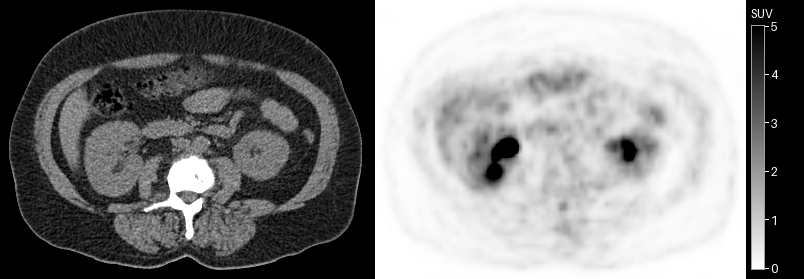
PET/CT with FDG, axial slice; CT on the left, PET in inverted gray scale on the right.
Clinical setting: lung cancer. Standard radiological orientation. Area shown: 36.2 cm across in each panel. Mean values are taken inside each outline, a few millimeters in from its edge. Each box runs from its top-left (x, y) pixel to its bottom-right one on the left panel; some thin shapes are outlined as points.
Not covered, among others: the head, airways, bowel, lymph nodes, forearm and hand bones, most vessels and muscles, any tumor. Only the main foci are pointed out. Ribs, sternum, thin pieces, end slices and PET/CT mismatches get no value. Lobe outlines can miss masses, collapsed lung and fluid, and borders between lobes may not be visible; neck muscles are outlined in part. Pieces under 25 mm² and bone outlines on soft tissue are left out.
Abdomen.
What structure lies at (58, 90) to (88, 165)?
Liver, mean SUV 1.9.
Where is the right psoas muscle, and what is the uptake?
At (138, 159) to (156, 196); mean SUV 0.9.
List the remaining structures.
Vertebra: outline (189, 157) (205, 160) (213, 176) (213, 182) (202, 192) (182, 189) (173, 193) (186, 205) (197, 200) (201, 202) (201, 209) (191, 216) (193, 233) (190, 238) (186, 236) (186, 219) (181, 209) (157, 206) (145, 210) (171, 196) (169, 171) (174, 163); mean SUV 1.1
Left kidney: (237, 130) to (288, 179); mean SUV 2.1
IVC: (172, 137) to (188, 147)
Right paraspinal muscles: (117, 213) to (182, 249); mean SUV 0.6
Right kidney: (85, 120) to (142, 196); mean SUV 2.3
Aorta: (192, 136) to (210, 152); mean SUV 0.9
Left psoas muscle: (217, 159) to (239, 198); mean SUV 1.1
Left paraspinal muscles: (195, 211) to (251, 250); mean SUV 0.7
Pancreas: (168, 120) to (184, 129)
On PET there is increased uptake at (245, 139) to (262, 161), in or next to the left kidney (peak above the display maximum of SUV 5). On PET there is increased uptake at (110, 137) to (143, 181), in or next to the right kidney (peak above the display maximum of SUV 5).